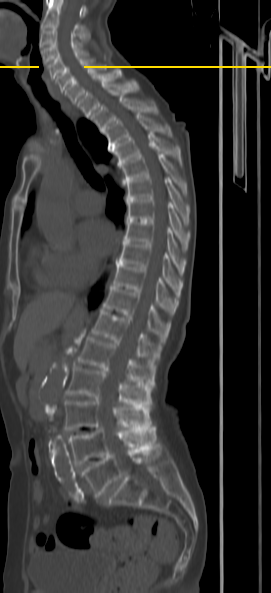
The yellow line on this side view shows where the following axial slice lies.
Level: C5.
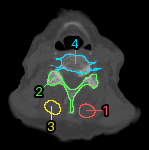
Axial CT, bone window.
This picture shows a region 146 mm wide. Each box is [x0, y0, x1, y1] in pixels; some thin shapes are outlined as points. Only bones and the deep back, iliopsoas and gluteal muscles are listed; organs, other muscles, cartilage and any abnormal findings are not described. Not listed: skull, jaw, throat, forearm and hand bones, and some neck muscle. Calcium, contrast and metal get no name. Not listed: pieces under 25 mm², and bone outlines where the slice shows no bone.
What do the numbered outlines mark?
1: left deep back muscles (part)
2: C6 vertebra
3: right deep back muscles (part)
4: C5 vertebra